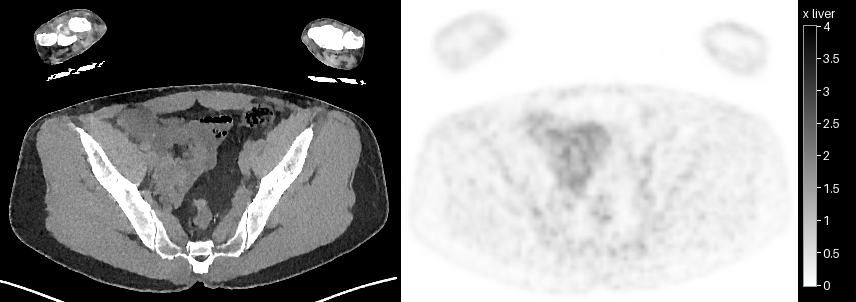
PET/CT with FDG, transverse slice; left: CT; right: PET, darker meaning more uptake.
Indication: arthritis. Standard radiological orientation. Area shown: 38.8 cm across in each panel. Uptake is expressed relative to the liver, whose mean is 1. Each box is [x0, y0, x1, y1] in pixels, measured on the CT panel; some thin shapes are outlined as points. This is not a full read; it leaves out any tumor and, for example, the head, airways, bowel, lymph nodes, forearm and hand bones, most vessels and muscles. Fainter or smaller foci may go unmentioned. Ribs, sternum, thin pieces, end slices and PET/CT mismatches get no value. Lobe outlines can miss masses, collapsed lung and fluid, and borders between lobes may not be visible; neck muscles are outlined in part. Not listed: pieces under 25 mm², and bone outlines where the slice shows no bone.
The slice passes through the pelvis.
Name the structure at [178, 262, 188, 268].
Right paraspinal muscles.
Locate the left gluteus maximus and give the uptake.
Outline 343,200 347,200 350,214 347,224 338,233 318,244 280,256 256,270 242,270 243,255 277,229; about 0.2 x liver.
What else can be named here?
Right gluteus minimus: outline 65,131 79,140 88,167 111,195 114,204 101,199 81,179 66,144; about 0.2 x liver
Left iliac vein: [238, 149, 250, 171]
Left paraspinal muscles: [212, 259, 228, 273]
Sacrum: outline 244,217 245,247 238,256 213,258 208,272 196,273 185,256 167,259 156,252 155,219 172,245 185,248 189,243 209,242 218,247 229,242 239,232; about 0.6 x liver
Right gluteus medius: outline 45,131 53,132 59,138 74,176 82,187 111,211 124,217 124,225 52,204 38,142 41,132; about 0.3 x liver
Left gluteus medius: [277, 122, 354, 219]; about 0.2 x liver
Left iliopsoas muscle: [246, 112, 310, 171]; about 0.2 x liver
Left iliac artery: [243, 140, 251, 148]
Right iliac bone: outline 80,131 89,134 99,144 112,166 134,185 148,207 155,227 151,244 140,238 117,200 98,181; about 0.5 x liver
Left iliac bone: outline 309,128 311,140 300,172 269,211 263,229 251,244 247,244 247,213 258,196 262,177 278,164 296,137; about 0.5 x liver
Right iliac vein: [146, 154, 156, 168]
Right iliac artery: [140, 143, 148, 154]
Left gluteus minimus: outline 323,128 330,131 316,168 301,188 289,193 289,186 305,165 312,137; about 0.2 x liver
Right iliopsoas muscle: [83, 118, 144, 179]; about 0.3 x liver
Right gluteus maximus: [49, 208, 167, 276]; about 0.3 x liver